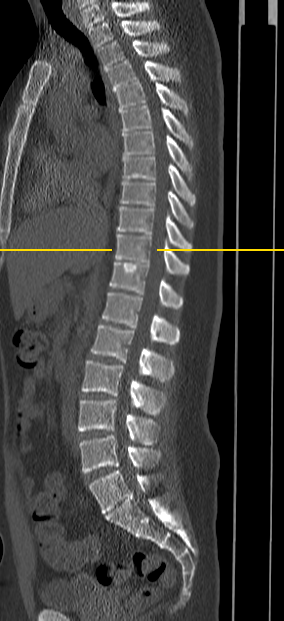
The yellow line on this side view shows where the following axial slice lies.
The line crosses the T11 vertebral body.
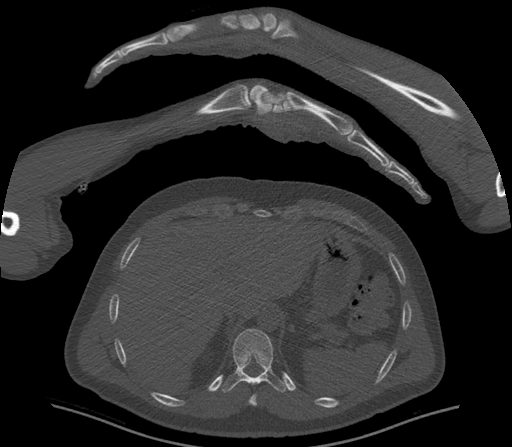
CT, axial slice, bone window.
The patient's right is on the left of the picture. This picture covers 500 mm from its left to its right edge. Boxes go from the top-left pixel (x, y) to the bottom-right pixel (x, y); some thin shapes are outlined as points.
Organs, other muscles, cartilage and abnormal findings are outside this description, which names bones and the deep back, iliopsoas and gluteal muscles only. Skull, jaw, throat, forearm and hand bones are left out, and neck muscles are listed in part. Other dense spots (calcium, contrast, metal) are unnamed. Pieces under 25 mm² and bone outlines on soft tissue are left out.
[{"structure": "part of T10", "location": "(251, 396) to (256, 405)"}, {"structure": "T11 vertebra", "location": "(221, 329) to (285, 392)"}, {"structure": "left 7th rib", "location": "(388, 252) to (404, 283)"}, {"structure": "left 8th rib", "location": "(403, 301) to (411, 328)"}, {"structure": "left 9th rib", "location": "(377, 349) to (396, 382)"}, {"structure": "left 10th rib", "location": "(315, 398) to (337, 406)"}, {"structure": "left 11th rib", "location": "(282, 374) to (295, 390)"}, {"structure": "right 7th rib", "location": "(121, 238) to (140, 266)"}, {"structure": "right 8th rib", "location": "(109, 293) to (119, 320)"}, {"structure": "right 9th rib", "location": "(115, 338) to (125, 363)"}, {"structure": "right 10th rib", "location": "(151, 392) to (182, 405)"}, {"structure": "right 11th rib", "location": "(208, 375) to (223, 391)"}, {"structure": "sternum", "location": "(254, 210) to (270, 217)"}, {"structure": "left humerus", "location": "(495, 177) to (505, 197)"}, {"structure": "right humerus", "location": "(0, 210) to (19, 236)"}, {"structure": "left deep back muscles", "location": "(258, 386) to (311, 417)"}, {"structure": "right deep back muscles", "location": "(194, 386) to (248, 414)"}]